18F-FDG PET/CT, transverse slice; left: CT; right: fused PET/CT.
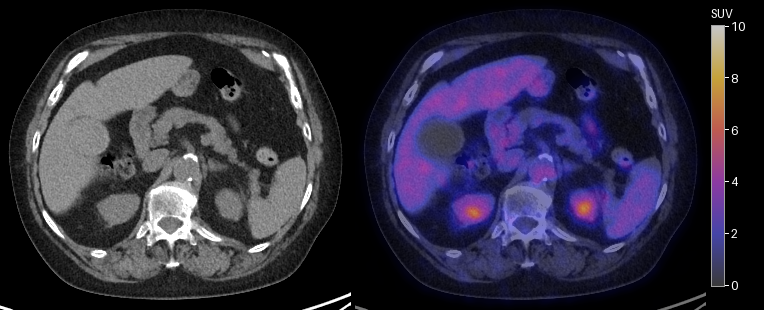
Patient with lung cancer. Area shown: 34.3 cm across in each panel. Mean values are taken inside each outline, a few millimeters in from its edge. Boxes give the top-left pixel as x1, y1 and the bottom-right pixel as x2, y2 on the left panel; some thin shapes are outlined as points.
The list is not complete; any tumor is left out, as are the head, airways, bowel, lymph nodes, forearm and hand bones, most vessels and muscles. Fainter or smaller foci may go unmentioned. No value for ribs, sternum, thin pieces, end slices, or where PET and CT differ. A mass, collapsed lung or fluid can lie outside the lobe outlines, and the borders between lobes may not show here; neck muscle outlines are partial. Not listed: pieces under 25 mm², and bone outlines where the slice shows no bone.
The slice passes through the abdomen.
Anatomy and uptake:
- Left adrenal: x1=208 y1=158 x2=225 y2=171
- Gallbladder: x1=72 y1=118 x2=108 y2=154; mean SUV 0.4
- Left kidney: x1=215 y1=189 x2=242 y2=219; mean SUV 5.5
- Right kidney: x1=97 y1=193 x2=139 y2=225; mean SUV 4.3
- Liver: outline 163,55 188,56 191,63 187,71 156,100 140,109 118,112 100,122 78,117 71,123 82,151 88,155 97,153 99,171 80,190 70,208 63,212 52,211 41,191 38,164 44,136 58,109 84,81 96,84 101,76 112,70; mean SUV 2.9
- Pancreas: outline 172,107 214,118 236,150 237,160 259,172 256,191 249,186 248,169 215,151 206,137 209,129 203,123 186,122 180,126 163,123 157,127 163,135 162,142 151,143 152,126; mean SUV 1.8
- Spleen: x1=248 y1=156 x2=305 y2=239; mean SUV 2.6
- Stomach with its contents: x1=171 y1=70 x2=199 y2=95; mean SUV 2.9
- Aorta: x1=174 y1=156 x2=199 y2=180; mean SUV 3.0
- IVC: x1=143 y1=149 x2=168 y2=171; mean SUV 2.6
- Portal or splenic vein: x1=158 y1=124 x2=171 y2=134 and x1=201 y1=135 x2=208 y2=145
- Left paraspinal muscles: x1=178 y1=242 x2=247 y2=274; mean SUV 0.7
- Right paraspinal muscles: x1=97 y1=243 x2=165 y2=277; mean SUV 0.9
- Vertebrae (parts of two levels): x1=147 y1=187 x2=195 y2=245 and x1=167 y1=261 x2=176 y2=266; mean SUV 1.5
- Right ribs: x1=48 y1=82 x2=61 y2=104 and x1=32 y1=132 x2=39 y2=150 and x1=43 y1=211 x2=62 y2=237 and x1=136 y1=225 x2=147 y2=237 and x1=91 y1=250 x2=105 y2=257
- Left ribs: x1=291 y1=88 x2=301 y2=107 and x1=304 y1=123 x2=310 y2=139 and x1=301 y1=184 x2=311 y2=208 and x1=193 y1=223 x2=221 y2=240 and x1=249 y1=243 x2=268 y2=252
Increased uptake in or close to the left kidney lies at x1=221 y1=200 x2=237 y2=215; SUV up to 7.1 here. On PET there is increased uptake at x1=110 y1=205 x2=127 y2=218, in or next to the right kidney (SUV up to 6.8 here).